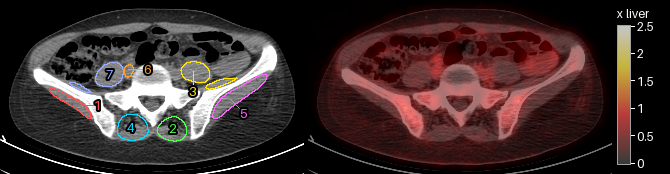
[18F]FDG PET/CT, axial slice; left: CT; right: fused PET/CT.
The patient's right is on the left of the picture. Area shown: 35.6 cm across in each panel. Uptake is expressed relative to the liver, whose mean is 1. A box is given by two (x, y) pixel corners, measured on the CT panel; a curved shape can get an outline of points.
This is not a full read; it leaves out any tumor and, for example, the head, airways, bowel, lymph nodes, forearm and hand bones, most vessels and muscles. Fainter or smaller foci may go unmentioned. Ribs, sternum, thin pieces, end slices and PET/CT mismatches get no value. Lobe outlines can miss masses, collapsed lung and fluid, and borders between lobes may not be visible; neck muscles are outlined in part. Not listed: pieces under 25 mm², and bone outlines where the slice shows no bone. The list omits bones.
Pelvic level.
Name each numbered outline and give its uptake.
1: right gluteus medius
2: left deep back muscles, mean uptake 0.3 times the liver's
3: left psoas and iliacus, mean uptake 0.3 times the liver's
4: right deep back muscles, mean uptake 0.3 times the liver's
5: left gluteus medius, mean uptake 0.3 times the liver's
6: right iliac vein
7: right psoas and iliacus, mean uptake 0.4 times the liver's
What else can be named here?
Left iliac artery: (176, 64)-(182, 68)
Right iliac artery: (126, 55)-(133, 64)
Left iliac vein: (165, 65)-(180, 79)